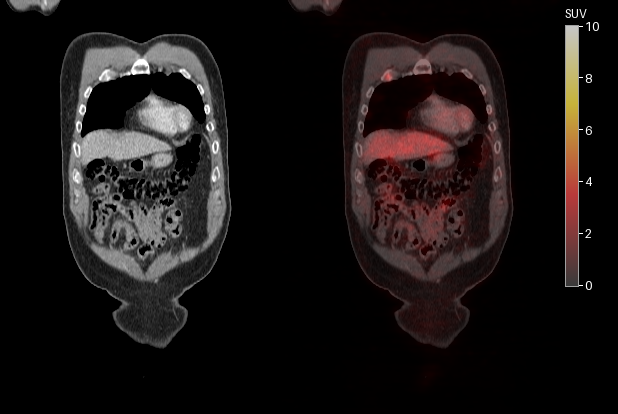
18F-FDG PET/CT, coronal slice; CT on the left, PET fused with CT on the right.
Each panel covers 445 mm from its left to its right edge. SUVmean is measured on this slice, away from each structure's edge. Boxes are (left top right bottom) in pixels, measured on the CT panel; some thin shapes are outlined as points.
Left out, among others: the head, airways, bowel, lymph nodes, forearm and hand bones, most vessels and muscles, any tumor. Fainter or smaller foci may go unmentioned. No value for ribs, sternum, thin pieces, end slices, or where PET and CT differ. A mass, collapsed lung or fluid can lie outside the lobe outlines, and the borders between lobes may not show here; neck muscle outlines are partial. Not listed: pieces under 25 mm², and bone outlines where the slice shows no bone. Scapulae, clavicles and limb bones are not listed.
The plane lies in the front part of the trunk.
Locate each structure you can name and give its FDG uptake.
Liver (81 129 170 166): mean SUV 2.4. Middle lobe of the right lung (81 92 146 134): mean SUV 0.3. Upper lobe of the left lung, (150 73 204 121), mean SUV 0.3. Upper lobe of the right lung (92 75 147 93): mean SUV 0.3. Stomach with its contents, (128 152 172 173), mean SUV 0.7. The heart muscle is at (171 103 192 132). Left ventricle at (178 112 186 126). Right ventricle (137 94 176 134): mean SUV 1.1. Sternum: (131 58 149 74). Right ribs at (99 69 108 80) and (84 88 90 96) and (79 105 85 113) and (76 122 81 130) and (73 142 78 154) and (73 170 77 183). The left ribs are at (180 69 189 78) and (197 84 203 95) and (204 105 209 113) and (207 124 212 130) and (213 142 217 153) and (211 167 218 181).